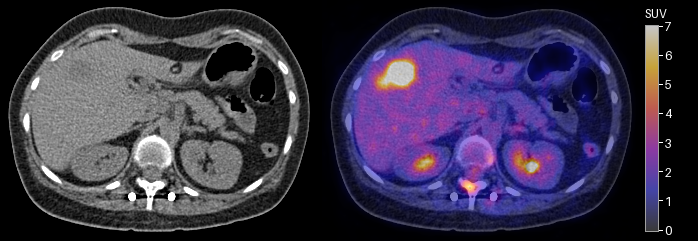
FDG PET/CT, axial slice; left: CT; right: fused PET/CT.
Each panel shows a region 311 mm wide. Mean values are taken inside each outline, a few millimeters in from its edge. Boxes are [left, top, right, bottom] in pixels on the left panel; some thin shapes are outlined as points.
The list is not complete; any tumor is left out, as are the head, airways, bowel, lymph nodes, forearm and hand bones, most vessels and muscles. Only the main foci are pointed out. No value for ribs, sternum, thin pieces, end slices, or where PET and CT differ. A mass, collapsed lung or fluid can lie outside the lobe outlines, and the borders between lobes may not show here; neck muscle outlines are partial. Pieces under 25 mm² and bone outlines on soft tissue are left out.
Abdominal level.
Anatomy and uptake:
- Left adrenal gland: [186, 125, 205, 133]
- Right adrenal gland: [126, 124, 140, 132]
- Left kidney: [180, 139, 242, 189]; SUVmean 2.5, similar to the liver
- Right kidney: [71, 144, 128, 180]; SUVmean 2.8, above the liver
- Liver: [32, 39, 200, 169]; SUVmean 2.3
- Pancreas: outline 191,90 210,99 223,116 223,129 236,131 242,139 226,138 217,127 209,129 185,101 172,98 177,93; SUVmean 1.8, below the liver
- Stomach: [203, 40, 257, 86]; SUVmean 0.9, well below the liver
- Aorta: [160, 120, 179, 139]; SUVmean 2.0, similar to the liver
- Inferior vena cava: [137, 108, 157, 121]
- Portal and splenic vein: [143, 94, 163, 104] and [192, 114, 199, 121]
- Left deep back muscles: [155, 193, 217, 215]; SUVmean 1.3
- Right deep back muscles: [92, 188, 143, 209]; SUVmean 1.1
- Vertebrae (parts of two levels): [143, 136, 163, 143] and [140, 181, 163, 209]
- Right ribs: [52, 50, 62, 59] and [32, 77, 39, 87] and [24, 113, 28, 129] and [41, 165, 59, 181] and [106, 182, 118, 189]
- Left ribs: [278, 60, 287, 72] and [289, 91, 294, 101] and [285, 136, 291, 152] and [245, 179, 262, 190] and [184, 188, 197, 195]
On PET there is increased uptake at [192, 153, 217, 173], in or next to the left kidney (peak above SUV 7, the top of the scale). On PET there is increased uptake at [93, 155, 112, 170], in or next to the right kidney (peak SUV 6.5 in this picture).
Further areas of uptake in the abdomen or pelvis: [53, 59, 94, 89]; peak above SUV 7, the top of the scale.